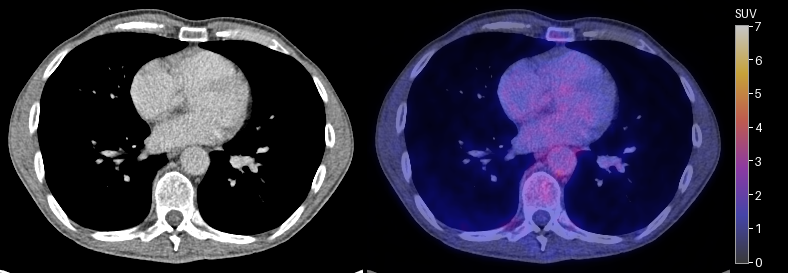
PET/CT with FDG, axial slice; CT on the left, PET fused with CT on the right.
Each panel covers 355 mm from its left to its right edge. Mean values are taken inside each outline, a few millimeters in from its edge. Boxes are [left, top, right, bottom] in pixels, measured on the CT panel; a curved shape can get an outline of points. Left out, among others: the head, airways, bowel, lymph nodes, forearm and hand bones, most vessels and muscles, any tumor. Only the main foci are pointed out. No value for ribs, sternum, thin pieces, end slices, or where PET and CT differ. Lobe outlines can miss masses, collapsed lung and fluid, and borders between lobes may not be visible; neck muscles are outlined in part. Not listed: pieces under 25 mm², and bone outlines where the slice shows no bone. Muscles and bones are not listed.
The slice passes through the chest.
Lower lobe of the left lung, [198, 132, 324, 234], mean SUV 0.7. The lower lobe of the right lung is at [38, 115, 165, 229], mean SUV 0.8. Middle lobe of the right lung [39, 33, 186, 123]: mean SUV 0.4. The upper lobe of the left lung is at [201, 41, 324, 145], mean SUV 0.4. Heart muscle, [196, 75, 252, 128], mean SUV 1.4. Left atrium, [153, 112, 221, 148], mean SUV 1.9. The right atrium is at [128, 59, 177, 120], mean SUV 1.7. The left ventricle is at [191, 92, 234, 122], mean SUV 2.0. Right ventricle, [170, 50, 237, 91], mean SUV 1.7. Aorta, [181, 146, 209, 175], mean SUV 2.2.